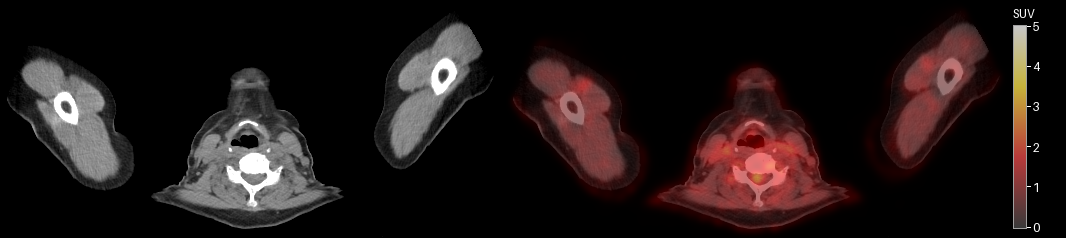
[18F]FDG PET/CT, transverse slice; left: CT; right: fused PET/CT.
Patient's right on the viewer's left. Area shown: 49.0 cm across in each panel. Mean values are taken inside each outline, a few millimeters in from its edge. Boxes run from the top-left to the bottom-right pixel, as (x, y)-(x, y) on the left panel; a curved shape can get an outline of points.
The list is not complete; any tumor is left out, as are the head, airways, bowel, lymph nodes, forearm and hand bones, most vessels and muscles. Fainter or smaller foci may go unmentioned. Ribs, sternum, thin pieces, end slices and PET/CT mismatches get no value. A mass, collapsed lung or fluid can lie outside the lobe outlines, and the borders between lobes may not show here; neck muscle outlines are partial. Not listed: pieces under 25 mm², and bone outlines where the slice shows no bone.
Middle of the neck.
[{"structure": "left deep back muscles (part)", "location": "(261, 190)-(281, 204)", "uptake": "SUVmean about 1.4"}, {"structure": "right deep back muscles (part)", "location": "(219, 189)-(240, 203)"}, {"structure": "left humerus", "location": "(432, 57)-(455, 93)", "uptake": "SUVmean about 0.7"}, {"structure": "right humerus", "location": "(54, 90)-(77, 123)", "uptake": "SUVmean about 0.7"}, {"structure": "cervical vertebrae (parts of two levels)", "location": "(244, 153)-(263, 166) and outline (241, 159) (252, 167) (257, 167) (266, 159) (271, 172) (281, 168) (273, 182) (254, 193) (254, 203) (250, 202) (250, 192) (245, 186) (229, 177) (227, 167) (232, 167) (250, 185) (261, 183) (267, 172) (245, 171) (240, 168)"}]